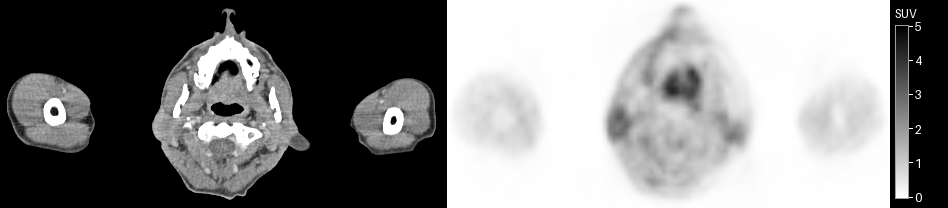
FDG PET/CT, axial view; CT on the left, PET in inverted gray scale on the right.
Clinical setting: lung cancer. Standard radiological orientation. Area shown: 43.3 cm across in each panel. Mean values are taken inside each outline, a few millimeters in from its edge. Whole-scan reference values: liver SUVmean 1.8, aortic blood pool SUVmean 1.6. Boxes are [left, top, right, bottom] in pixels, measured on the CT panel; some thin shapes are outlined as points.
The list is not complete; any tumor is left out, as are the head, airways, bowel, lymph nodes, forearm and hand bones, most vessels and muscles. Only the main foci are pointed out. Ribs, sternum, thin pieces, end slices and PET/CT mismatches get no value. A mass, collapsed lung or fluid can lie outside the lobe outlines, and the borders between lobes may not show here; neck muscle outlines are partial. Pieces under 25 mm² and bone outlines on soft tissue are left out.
Level of the upper cervical spine.
| Structure | Location | Uptake |
|---|---|---|
| left humerus | [383, 107, 403, 134] | SUVmean about 0.5 |
| right humerus | [44, 98, 65, 124] | SUVmean about 0.5 |
| cervical vertebrae (parts of two levels) | [199, 122, 212, 139] and [233, 123, 261, 142] and [211, 123, 232, 136] | - |
A focus of increased uptake lies at the level of the upper neck, left of the midline, in front of the spine, at [215, 67, 253, 109]; peak SUV 4.3 in this picture. A focus of increased uptake lies at the level of the upper neck, far right of the midline, at [164, 109, 182, 136]; peak SUV 3.2 in this picture. There is a focus of increased uptake at the level of the upper neck, far left of the midline (peak SUV 2.6 in this picture), at [281, 133, 288, 138].